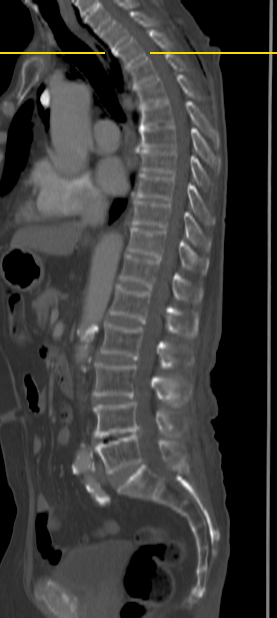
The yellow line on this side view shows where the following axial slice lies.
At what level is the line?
The slice is at T3.
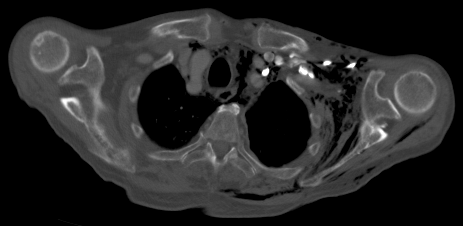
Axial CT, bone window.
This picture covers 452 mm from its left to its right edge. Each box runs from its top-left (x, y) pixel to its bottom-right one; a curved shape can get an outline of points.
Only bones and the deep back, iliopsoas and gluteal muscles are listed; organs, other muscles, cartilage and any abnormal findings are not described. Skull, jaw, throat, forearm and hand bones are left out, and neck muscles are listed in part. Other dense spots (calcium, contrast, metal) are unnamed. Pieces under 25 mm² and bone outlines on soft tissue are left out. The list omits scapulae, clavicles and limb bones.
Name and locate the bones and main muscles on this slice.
[{"structure": "part of T2", "location": "(229, 104) to (238, 109)"}, {"structure": "T3", "location": "(206, 108) to (239, 141) and (214, 164) to (219, 169)"}, {"structure": "part of T4", "location": "(182, 142) to (218, 164) and outline (232, 147) (236, 150) (236, 155) (250, 165) (254, 173) (251, 177) (248, 177) (230, 161) (223, 160) (223, 157)"}, {"structure": "left rib 1", "location": "(286, 77) to (304, 93)"}, {"structure": "left rib 2", "location": "(309, 113) to (319, 127)"}, {"structure": "left rib 3", "location": "(309, 142) to (319, 155)"}, {"structure": "left rib 4", "location": "outline (240, 144) (242, 146) (243, 149) (262, 167) (265, 167) (266, 168) (301, 168) (301, 169) (300, 169) (298, 172) (295, 173) (293, 177) (291, 177) (290, 178) (280, 178) (279, 177) (275, 177) (275, 176) (274, 175) (272, 175) (270, 172) (268, 172) (268, 171) (266, 170) (264, 167) (258, 166) (256, 167) (255, 169) (255, 168) (239, 152) (239, 145)"}, {"structure": "right rib 1", "location": "(154, 51) to (173, 67)"}, {"structure": "right rib 2", "location": "(129, 87) to (139, 101)"}, {"structure": "right rib 3", "location": "(132, 124) to (142, 136)"}, {"structure": "right rib 4", "location": "outline (201, 134) (205, 136) (203, 142) (178, 160) (158, 160) (149, 155) (155, 151) (182, 150) (195, 143)"}, {"structure": "left paraspinal muscles", "location": "(220, 167) to (247, 187)"}, {"structure": "right paraspinal muscles", "location": "(177, 162) to (210, 186)"}]